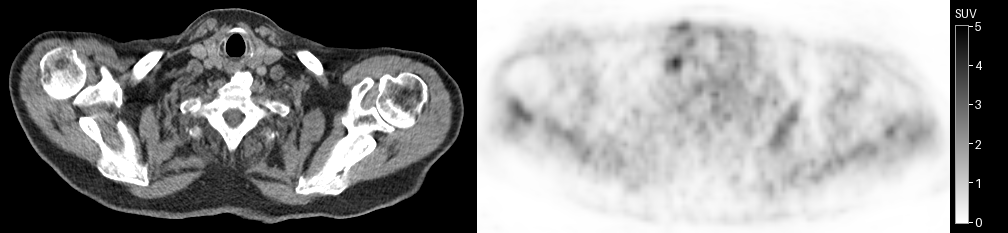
18F-FDG PET/CT, axial view; CT on the left, PET in inverted gray scale on the right.
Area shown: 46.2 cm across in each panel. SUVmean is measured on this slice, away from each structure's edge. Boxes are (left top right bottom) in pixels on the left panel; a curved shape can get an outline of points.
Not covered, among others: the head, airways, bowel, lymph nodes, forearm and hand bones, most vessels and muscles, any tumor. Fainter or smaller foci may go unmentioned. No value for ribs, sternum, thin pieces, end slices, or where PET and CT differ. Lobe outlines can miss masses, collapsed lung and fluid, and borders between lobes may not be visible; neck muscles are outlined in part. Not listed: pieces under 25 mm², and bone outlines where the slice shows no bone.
Lower neck and top of the chest.
| Structure | Location | Uptake |
|---|---|---|
| left thyroid lobe | (254 47 263 64) | - |
| right thyroid lobe | (207 44 220 67) | - |
| left deep back muscles | (239 132 268 166) | SUVmean 0.9 |
| right deep back muscles | (192 129 224 163) | SUVmean 0.8 |
| left clavicle | (299 52 322 76) | - |
| right clavicle | (131 52 160 81) | SUVmean 0.5 |
| left humerus | (376 73 426 127) | SUVmean 0.7 |
| right humerus | (40 48 86 99) | SUVmean 0.5 |
| left scapula | outline 367,78 372,85 363,95 361,104 367,109 375,107 393,129 371,133 375,148 351,167 347,183 340,192 299,192 300,178 309,181 318,176 334,144 348,135 342,117 353,89 | SUVmean 1.2 |
| right scapula | (79 117 147 185) and (74 68 122 105) | SUVmean 1.1 |
| vertebrae (parts of three levels) | (219 72 251 96) and outline 220,97 236,103 248,98 254,106 270,114 257,120 242,135 233,151 229,151 225,138 207,117 191,113 202,104 and (191 127 199 136) and (265 130 273 139) | SUVmean 1.6 |
| right rib | (180 100 200 113) | - |
| left rib | (266 103 288 116) | - |
There is a focus of increased uptake in the lower neck, right of the midline (peak SUV 4.2 in this picture), at (196 59 202 67).